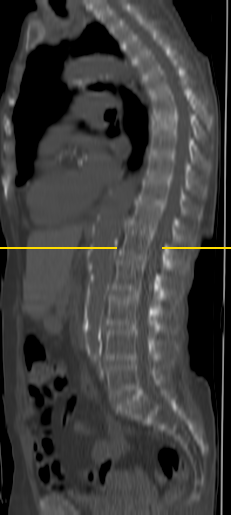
Sagittal CT along the spine; the yellow line, broken over the vertebra, marks the level of the next picture.
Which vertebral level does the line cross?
The line runs through the body of L1.
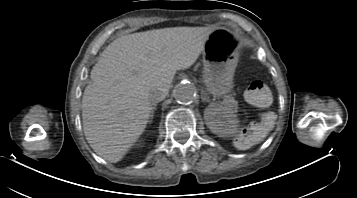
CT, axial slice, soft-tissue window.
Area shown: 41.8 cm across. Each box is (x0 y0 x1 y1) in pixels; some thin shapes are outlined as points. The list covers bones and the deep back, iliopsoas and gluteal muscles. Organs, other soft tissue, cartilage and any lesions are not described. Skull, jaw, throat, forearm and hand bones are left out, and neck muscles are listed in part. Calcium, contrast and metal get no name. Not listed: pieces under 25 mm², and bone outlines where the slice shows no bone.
The L1 vertebra is at (156 108 213 154). Left 9th rib at (271 68 276 76). Left 10th rib at (280 96 283 108). Left 11th rib at (261 138 271 149). Left 12th rib: (229 154 244 157). Right 8th rib at (81 69 86 79). Right 9th rib: (76 87 80 97). Right 10th rib: (75 116 80 129). Right 11th rib: (93 154 104 163). Right 12th rib: (135 162 146 168). The left humerus is at (299 111 339 129). The right humerus is at (25 124 45 140). Left deep back muscles at (191 148 233 172). Right deep back muscles: (140 157 180 176).